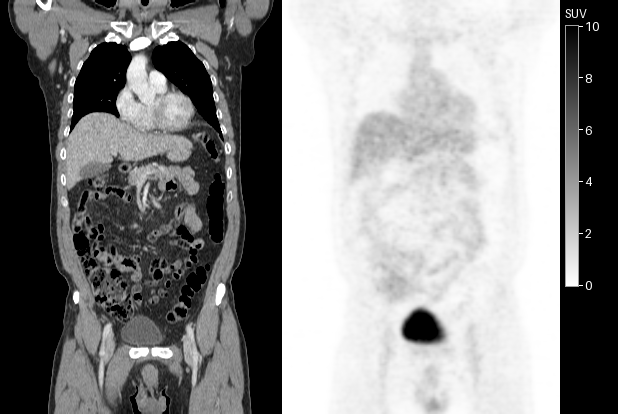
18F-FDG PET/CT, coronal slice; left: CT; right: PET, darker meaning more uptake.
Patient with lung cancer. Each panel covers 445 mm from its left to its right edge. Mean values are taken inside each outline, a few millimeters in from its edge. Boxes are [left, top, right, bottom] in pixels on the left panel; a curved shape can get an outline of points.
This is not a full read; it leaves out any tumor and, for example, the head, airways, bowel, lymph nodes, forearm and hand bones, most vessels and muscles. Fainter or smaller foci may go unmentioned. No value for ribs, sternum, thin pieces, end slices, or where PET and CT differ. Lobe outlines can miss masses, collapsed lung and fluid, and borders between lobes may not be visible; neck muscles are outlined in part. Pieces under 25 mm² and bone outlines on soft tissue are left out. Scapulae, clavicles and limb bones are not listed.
The plane lies in the middle of the trunk.
The gallbladder is at [80, 163, 110, 179], SUVmean about 1.4, below the liver. The liver is at [66, 112, 191, 188], SUVmean about 2.6. Left lower lobe: [213, 126, 221, 138]. The right lower lobe is at outline 77,111 94,111 89,111 88,113 82,115 75,122 74,126 70,130 73,112. Right middle lobe, [73, 84, 119, 117], SUVmean about 0.4, well below the liver. Left upper lobe, [152, 41, 217, 125], SUVmean about 0.4, well below the liver. Right upper lobe, [75, 43, 130, 87], SUVmean about 0.4, well below the liver. Pancreas, [128, 165, 169, 183], SUVmean about 2.0, below the liver. Stomach [167, 146, 191, 162]: SUVmean about 1.9, below the liver. The myocardium is at [150, 90, 194, 132], SUVmean about 2.0, below the liver. Right atrium [115, 84, 139, 123]: SUVmean about 1.9, below the liver. The left ventricle is at [161, 96, 187, 126] and [152, 99, 156, 104], SUVmean about 2.0, below the liver. Right ventricle [133, 105, 155, 132]: SUVmean about 2.3, similar to the liver. Aorta, [126, 54, 154, 102], SUVmean about 1.9, below the liver. The left iliac or femoral artery is at outline 186,326 190,326 193,330 196,351 198,352 198,357 196,359 193,357 192,343 186,331. Right iliac or femoral artery at outline 108,322 110,324 110,327 107,332 107,336 103,341 103,353 101,355 100,348 101,339 103,338 103,328. Left iliac or femoral vein [183, 333, 191, 357]: SUVmean about 1.3, below the liver. Right iliac or femoral vein, [105, 332, 114, 357], SUVmean about 1.2, below the liver. Portal and splenic vein: [140, 172, 152, 179] and [111, 152, 116, 156]. The main pulmonary artery is at [148, 71, 165, 91], SUVmean about 2.0, below the liver. The left iliopsoas is at [197, 294, 215, 353], SUVmean about 0.7. Right iliopsoas [81, 309, 100, 351]: SUVmean about 0.7. The left hip bone is at [152, 347, 171, 357] and [216, 283, 224, 304], SUVmean about 1.3. Right hip bone [129, 347, 147, 357] and [73, 290, 78, 302]: SUVmean about 1.8. Right ribs: [105, 34, 118, 40] and [89, 45, 95, 50] and [77, 62, 81, 68] and [70, 77, 74, 85] and [68, 94, 72, 102] and [68, 109, 72, 117] and [64, 127, 69, 136] and [60, 148, 64, 158] and [61, 174, 64, 184] and [61, 197, 66, 203]. Left ribs at [164, 34, 177, 42] and [188, 45, 195, 53] and [203, 60, 208, 68] and [210, 75, 215, 83] and [213, 92, 217, 100] and [216, 111, 221, 117] and [220, 126, 224, 134] and [225, 144, 229, 153] and [227, 169, 231, 177] and [227, 191, 231, 199].
There is increased uptake at [119, 307, 162, 344] (peak over SUV 10, where the scale ends).